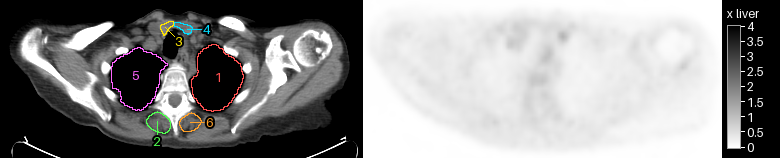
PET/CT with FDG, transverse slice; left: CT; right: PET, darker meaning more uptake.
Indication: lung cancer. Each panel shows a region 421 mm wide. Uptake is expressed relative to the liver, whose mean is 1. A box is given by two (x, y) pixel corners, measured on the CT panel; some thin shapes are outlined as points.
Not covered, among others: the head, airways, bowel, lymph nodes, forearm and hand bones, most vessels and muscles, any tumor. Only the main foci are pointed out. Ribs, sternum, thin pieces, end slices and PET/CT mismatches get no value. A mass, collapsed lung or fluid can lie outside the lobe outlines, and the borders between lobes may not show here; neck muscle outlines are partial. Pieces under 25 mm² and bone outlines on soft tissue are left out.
Lower neck and top of the chest.
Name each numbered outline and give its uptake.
1: left upper lobe, mean uptake 0.2 times the liver's
2: right deep back muscles, mean uptake 0.5 times the liver's
3: right thyroid lobe
4: left thyroid lobe
5: right upper lobe, mean uptake 0.3 times the liver's
6: left deep back muscles, mean uptake 0.4 times the liver's
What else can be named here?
Left clavicle: (222, 18)-(245, 31)
Right clavicle: (59, 24)-(109, 48) and (44, 37)-(50, 43); mean uptake 0.3 times the liver's
Left humerus: (293, 30)-(331, 66); mean uptake 0.1 times the liver's
Left scapula: outline (279, 36) (279, 46) (292, 53) (299, 70) (285, 67) (283, 71) (287, 80) (274, 91) (272, 98) (245, 118) (232, 133) (230, 131) (234, 123) (268, 90) (270, 71) (266, 63) (266, 51); mean uptake 0.3 times the liver's
Right scapula: outline (36, 33) (43, 38) (40, 54) (76, 89) (82, 90) (86, 86) (89, 72) (98, 78) (93, 94) (100, 106) (109, 113) (108, 118) (103, 118) (94, 108) (74, 100) (52, 74) (25, 55) (24, 46) (33, 41)
Vertebrae (parts of two levels): (162, 71)-(187, 91) and outline (166, 94) (167, 103) (172, 108) (180, 105) (183, 94) (192, 106) (178, 118) (177, 134) (174, 133) (170, 118) (159, 108) (154, 108); mean uptake 0.8 times the liver's
Right ribs: (116, 46)-(129, 55) and (100, 59)-(110, 74) and (100, 84)-(115, 100) and (157, 91)-(162, 99)
Left ribs: (224, 45)-(237, 56) and (242, 64)-(250, 73) and (235, 90)-(247, 102) and (188, 92)-(194, 101)